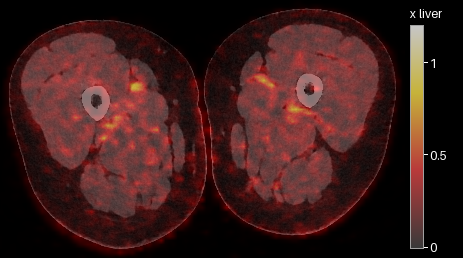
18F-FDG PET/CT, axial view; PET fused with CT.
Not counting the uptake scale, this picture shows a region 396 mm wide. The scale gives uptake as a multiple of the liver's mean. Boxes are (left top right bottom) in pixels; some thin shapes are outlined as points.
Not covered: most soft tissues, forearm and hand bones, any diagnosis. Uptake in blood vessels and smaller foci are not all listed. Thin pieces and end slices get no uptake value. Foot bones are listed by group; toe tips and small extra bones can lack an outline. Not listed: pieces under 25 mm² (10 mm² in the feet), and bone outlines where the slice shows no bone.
The slice passes through the thighs.
[{"structure": "left femur", "location": "(297 72 323 106)", "uptake": "about 0.1 x liver"}, {"structure": "right femur", "location": "(82 84 110 118)", "uptake": "about 0.1 x liver"}]